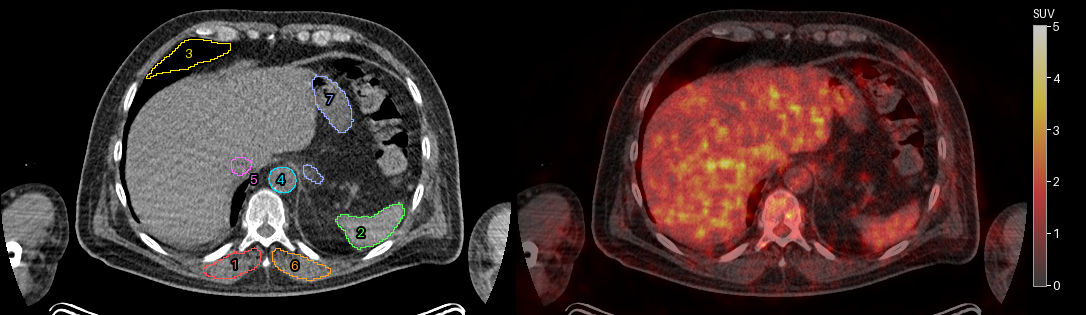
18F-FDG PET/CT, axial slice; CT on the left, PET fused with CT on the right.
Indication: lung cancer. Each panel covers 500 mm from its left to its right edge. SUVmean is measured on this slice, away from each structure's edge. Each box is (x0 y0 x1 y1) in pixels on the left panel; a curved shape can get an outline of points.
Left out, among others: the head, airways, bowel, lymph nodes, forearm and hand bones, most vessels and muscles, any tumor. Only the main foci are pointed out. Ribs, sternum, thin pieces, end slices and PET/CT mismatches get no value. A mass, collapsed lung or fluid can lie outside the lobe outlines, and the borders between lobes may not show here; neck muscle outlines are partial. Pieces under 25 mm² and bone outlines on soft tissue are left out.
Level of the lung bases and upper abdomen.
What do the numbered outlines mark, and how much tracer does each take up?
1: right deep back muscles, SUVmean about 0.6
2: spleen, SUVmean about 1.7
3: right middle lobe, SUVmean about 0.2
4: aorta, SUVmean about 1.4
5: inferior vena cava, SUVmean about 1.9
6: left deep back muscles, SUVmean about 0.6
7: stomach, SUVmean about 1.4
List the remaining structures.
Liver: (126 67 316 241); SUVmean about 1.9
Right lower lobe: outline 180,70 190,70 179,78 158,83 153,93 142,103 138,91 143,86 144,79 and (123 97 136 155) and (121 169 124 189)
Portal and splenic vein: (349 185 356 198)
Right humerus: (6 240 21 266); SUVmean about 0.2
Vertebrae (parts of two levels): (239 190 294 251) and (264 259 268 266); SUVmean about 2.0
Right ribs: (124 83 134 109) and (115 142 120 161) and (117 184 125 206) and (141 234 166 253) and (206 243 232 259)
Left ribs: (408 80 420 104) and (423 137 428 158) and (412 185 422 210) and (296 241 317 258) and (363 242 391 259)